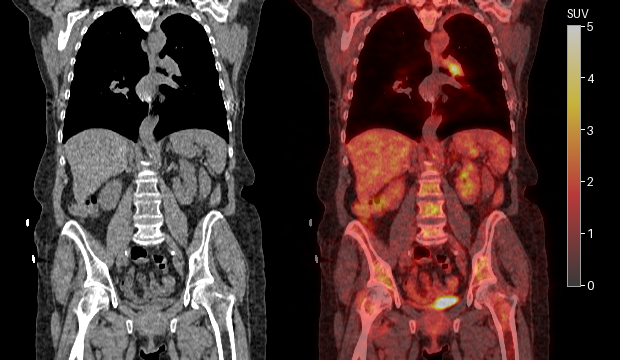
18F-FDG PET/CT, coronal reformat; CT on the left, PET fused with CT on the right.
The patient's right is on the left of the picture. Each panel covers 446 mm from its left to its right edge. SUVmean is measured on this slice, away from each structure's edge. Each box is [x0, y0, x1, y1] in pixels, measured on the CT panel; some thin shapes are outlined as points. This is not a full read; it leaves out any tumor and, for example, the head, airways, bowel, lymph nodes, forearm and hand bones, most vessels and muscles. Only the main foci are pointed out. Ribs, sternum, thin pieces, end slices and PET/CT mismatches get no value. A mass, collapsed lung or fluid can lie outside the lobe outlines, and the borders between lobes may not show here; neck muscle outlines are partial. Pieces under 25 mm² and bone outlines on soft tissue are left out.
The plane lies in the middle of the trunk.
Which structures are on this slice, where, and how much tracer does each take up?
Structures:
Left adrenal gland: [165, 144, 169, 149]
Urinary bladder: [150, 298, 174, 306] and [133, 304, 142, 308]; peak above SUV 5, the top of the scale
Left kidney: [172, 159, 196, 203]; SUVmean 2.2, similar to the liver
Right kidney: [99, 180, 120, 209]; SUVmean 2.0, similar to the liver
Liver: [65, 127, 127, 201]; SUVmean 2.1
Left lower lobe: [154, 62, 227, 140]; SUVmean 0.4, well below the liver
Right lower lobe: [62, 47, 148, 140]; SUVmean 0.3, well below the liver
Left upper lobe: [160, 15, 213, 66]; SUVmean 0.4, well below the liver
Right upper lobe: [73, 7, 145, 76]; SUVmean 0.3, well below the liver
Spleen: [169, 127, 225, 173]; SUVmean 1.9, similar to the liver
Left atrium: [137, 81, 152, 98]
Aorta: [139, 116, 160, 166] and [148, 34, 166, 53]; SUVmean 1.4, below the liver
Left iliac vein: outline 165,234 168,234 180,249 180,254 182,255 180,260 176,256 175,251 165,241; SUVmean 1.4, below the liver
Right iliac vein: outline 129,227 131,227 131,235 124,249 124,254 122,255 120,263 117,265 118,251 120,250 120,246 125,239
Inferior vena cava: [127, 148, 131, 162]
Pulmonary artery: [165, 60, 178, 74]
Left gluteus medius: [214, 219, 243, 288]; SUVmean 0.8
Right gluteus medius: [52, 236, 73, 297]; SUVmean 0.7
Left gluteus minimus: outline 208,246 213,249 215,267 225,283 225,290 220,288 212,276 207,261; SUVmean 0.9
Right gluteus minimus: [70, 247, 86, 293]; SUVmean 0.8
Left psoas: [160, 182, 186, 243]; SUVmean 0.9
Left iliacus: [187, 221, 201, 252]
Right iliopsoas: outline 127,189 129,189 131,199 128,228 110,263 104,263 90,248 87,236 92,236 104,246 106,245 108,223; SUVmean 0.9
Left ilium and acetabulum: outline 211,210 216,210 222,216 216,218 211,225 206,249 207,267 213,280 211,284 200,286 196,290 189,292 189,299 191,300 193,296 196,302 195,306 190,303 184,305 183,296 189,276 189,259 192,253 200,246 203,221; SUVmean 2.0
Left inferior pubic (ischiopubic) ramus: [169, 319, 176, 331]
Right ilium and acetabulum: outline 70,219 77,223 89,248 105,264 115,294 116,306 112,305 110,296 108,295 107,297 103,291 85,286 85,279 87,278 85,257 73,238 66,233 61,233 65,223; SUVmean 2.0
Right inferior pubic (ischiopubic) ramus: [126, 319, 131, 333]
Sacrum: [137, 240, 160, 245]
Left clavicle: [192, 0, 197, 3]
Left femur: [192, 283, 235, 359]; SUVmean 1.5
Right femur: outline 85,287 101,287 105,291 108,301 106,306 101,306 92,315 86,326 81,359 69,359 73,343 79,331 78,315 74,309 78,306; SUVmean 1.5
Left humerus: [214, 0, 231, 8]; SUVmean 0.6
Left scapula: [196, 0, 227, 21]; SUVmean 1.6
Right scapula: outline 70,9 72,11 85,12 81,18 73,22 66,42 62,50 59,50 59,32 60,30 63,32 67,25 67,15; SUVmean 1.7
Vertebrae (parts of 7 levels): [123, 0, 141, 5] and [150, 0, 166, 6] and [140, 9, 143, 12] and [146, 11, 152, 12] and [137, 13, 152, 27] and [144, 28, 149, 31] and [144, 163, 148, 164] and [139, 171, 152, 173] and [134, 178, 158, 196] and [134, 201, 161, 216] and [134, 221, 162, 237]; SUVmean 2.5
Right ribs: [93, 11, 102, 18] and [132, 11, 135, 18] and [81, 28, 86, 35] and [75, 43, 79, 50] and [71, 58, 74, 65] and [68, 73, 72, 81] and [65, 90, 69, 98] and [60, 111, 64, 119] and [57, 129, 61, 141] and [59, 156, 63, 164]
Left ribs: [171, 0, 175, 5] and [155, 11, 157, 16] and [191, 13, 199, 20] and [204, 24, 209, 33] and [209, 37, 213, 44] and [212, 49, 216, 55] and [216, 62, 220, 70] and [218, 81, 223, 89] and [224, 101, 227, 110] and [226, 120, 230, 130] and [228, 146, 232, 156] and [226, 172, 227, 177]
Focal uptake at the edge of the pulmonary artery, at [167, 66, 173, 74]: peak SUV 4.7 in this picture.